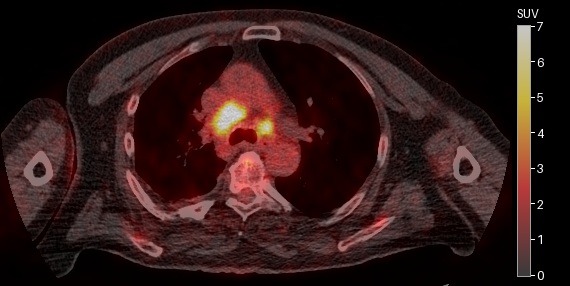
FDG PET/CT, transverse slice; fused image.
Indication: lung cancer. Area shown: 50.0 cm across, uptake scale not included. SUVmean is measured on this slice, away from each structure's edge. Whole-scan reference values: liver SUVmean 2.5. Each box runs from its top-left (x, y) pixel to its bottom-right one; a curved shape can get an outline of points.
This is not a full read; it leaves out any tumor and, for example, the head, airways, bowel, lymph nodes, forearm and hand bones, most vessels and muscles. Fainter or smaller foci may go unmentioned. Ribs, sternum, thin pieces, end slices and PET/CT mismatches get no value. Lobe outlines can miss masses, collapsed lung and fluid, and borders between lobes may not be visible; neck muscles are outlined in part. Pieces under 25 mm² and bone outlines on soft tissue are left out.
Thoracic level.
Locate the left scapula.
Outline (389, 217) (392, 218) (390, 222) (370, 237) (357, 241) (345, 249) (339, 248) (340, 242).
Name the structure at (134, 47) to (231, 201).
Right upper lobe, SUVmean 0.6, well below the liver.
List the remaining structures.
Right scapula: (134, 239) to (161, 255)
Left lower lobe: (275, 161) to (357, 214); SUVmean 0.5, well below the liver
Right ribs: (160, 42) to (197, 72) and (127, 96) to (137, 114) and (124, 133) to (133, 155) and outline (127, 172) (136, 179) (156, 208) (167, 215) (203, 201) (213, 202) (199, 218) (181, 217) (179, 212) (172, 214) (173, 218) (158, 217) (141, 203) (129, 183)
Left deep back muscles: (249, 212) to (288, 240); SUVmean 0.7
Sternum: (243, 25) to (280, 39)
Right deep back muscles: (203, 209) to (237, 238); SUVmean 0.8
Left ribs: (338, 56) to (374, 97) and (377, 136) to (387, 166) and (264, 180) to (291, 209) and outline (360, 193) (364, 193) (364, 195) (347, 215) (330, 223) (320, 223) (330, 219) (335, 214) (334, 212)
Right humerus: (24, 151) to (52, 185); SUVmean 0.5
Left humerus: (453, 146) to (479, 183); SUVmean 0.5
Aorta: (224, 65) to (270, 106) and (266, 144) to (300, 177); SUVmean 1.8, below the liver
Left upper lobe: (260, 41) to (379, 186); SUVmean 0.4, well below the liver
Vertebra: (226, 152) to (280, 219); SUVmean 2.1
There is a focus of increased uptake in the chest, right of the midline, next to the aorta (peak above SUV 7, the top of the scale), at (211, 100) to (246, 136). Focal uptake in the chest, left of the midline, at (256, 116) to (273, 137): peak above SUV 7, the top of the scale.